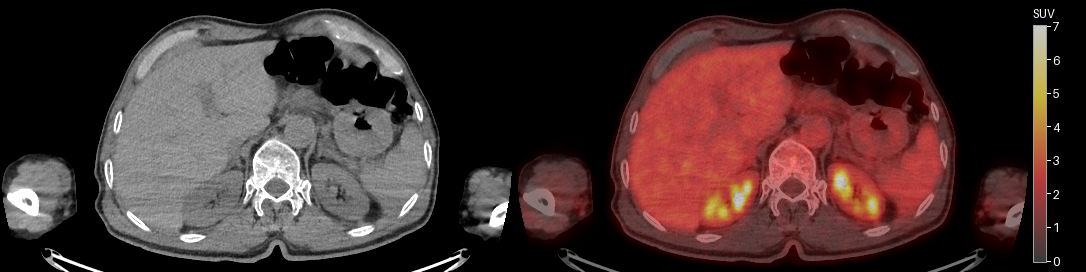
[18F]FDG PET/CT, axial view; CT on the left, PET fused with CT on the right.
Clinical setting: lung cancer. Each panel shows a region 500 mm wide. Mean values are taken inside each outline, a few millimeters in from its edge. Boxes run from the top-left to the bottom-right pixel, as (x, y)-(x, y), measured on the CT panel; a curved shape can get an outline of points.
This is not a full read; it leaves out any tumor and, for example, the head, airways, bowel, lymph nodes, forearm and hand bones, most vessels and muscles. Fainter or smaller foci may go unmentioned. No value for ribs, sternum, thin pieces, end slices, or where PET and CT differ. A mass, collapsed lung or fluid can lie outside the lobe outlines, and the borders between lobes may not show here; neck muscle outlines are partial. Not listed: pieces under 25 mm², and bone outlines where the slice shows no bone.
The slice passes through the abdomen.
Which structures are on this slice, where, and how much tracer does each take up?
Left adrenal gland at (318, 144)-(331, 155). The right adrenal gland is at (229, 153)-(239, 167). The left kidney is at (312, 164)-(368, 218), SUVmean about 4.2, above the liver. Right kidney (186, 175)-(239, 224): SUVmean about 4.1, above the liver. Liver, (114, 41)-(277, 231), SUVmean about 2.5. The pancreas is at (295, 93)-(305, 97). Spleen (360, 125)-(422, 212): SUVmean about 2.3, similar to the liver. Stomach (334, 102)-(393, 157): SUVmean about 1.7, below the liver. Aorta (284, 118)-(314, 147): SUVmean about 2.1, below the liver. The inferior vena cava is at (229, 136)-(245, 152). The portal and splenic vein is at (209, 108)-(214, 114). Left deep back muscles, (281, 211)-(342, 246), SUVmean about 0.8. Right deep back muscles, (212, 209)-(270, 247), SUVmean about 0.8. Left humerus (490, 203)-(506, 226): SUVmean about 0.5. Right humerus (8, 188)-(38, 215): SUVmean about 0.5. Vertebra (252, 140)-(302, 215): SUVmean about 2.1. The right ribs are at (114, 112)-(120, 132) and (105, 160)-(112, 187) and (246, 183)-(253, 198) and (127, 212)-(148, 230) and (180, 235)-(203, 241). Left ribs at (415, 103)-(422, 120) and (424, 143)-(431, 165) and (300, 181)-(309, 201) and (400, 195)-(416, 215) and (349, 227)-(372, 235).
Increased uptake in or close to the left kidney lies at (318, 170)-(334, 199) and (350, 196)-(361, 214); brightest of these: peak over SUV 7, where the scale ends. On PET there is increased uptake at (189, 197)-(211, 217) and (215, 181)-(235, 210), in or next to the right kidney (highest among them: peak over SUV 7, where the scale ends).